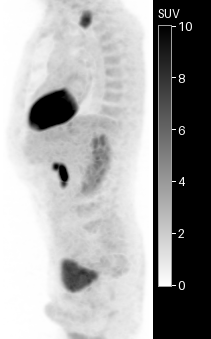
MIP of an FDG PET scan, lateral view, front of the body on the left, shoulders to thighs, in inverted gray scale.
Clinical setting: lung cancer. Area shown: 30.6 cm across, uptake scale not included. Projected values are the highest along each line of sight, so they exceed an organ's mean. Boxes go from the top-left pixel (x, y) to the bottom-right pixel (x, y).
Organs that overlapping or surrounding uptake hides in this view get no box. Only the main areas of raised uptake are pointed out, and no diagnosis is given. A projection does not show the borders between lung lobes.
Visible uptake, head to foot:
Heart: (26, 73) to (91, 134); peak above SUV 10, the top of the scale
Urinary bladder: (60, 257) to (101, 297); peak SUV 8.3 in this picture
Kidney region: (77, 128) to (113, 201); peak SUV 6.1 in this picture
Focal uptake at the level of the chest, at (77, 9) to (94, 29): peak SUV 8.4 in this picture.
Further areas of uptake project over the abdomen or pelvis at (52, 161) to (69, 188); peak above SUV 10, the top of the scale.